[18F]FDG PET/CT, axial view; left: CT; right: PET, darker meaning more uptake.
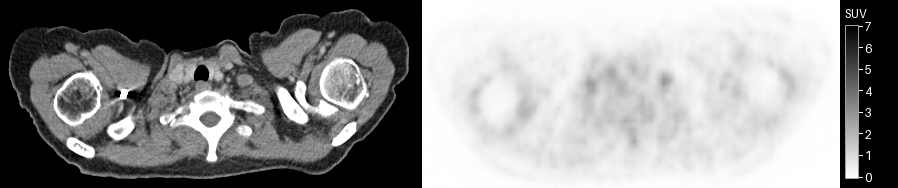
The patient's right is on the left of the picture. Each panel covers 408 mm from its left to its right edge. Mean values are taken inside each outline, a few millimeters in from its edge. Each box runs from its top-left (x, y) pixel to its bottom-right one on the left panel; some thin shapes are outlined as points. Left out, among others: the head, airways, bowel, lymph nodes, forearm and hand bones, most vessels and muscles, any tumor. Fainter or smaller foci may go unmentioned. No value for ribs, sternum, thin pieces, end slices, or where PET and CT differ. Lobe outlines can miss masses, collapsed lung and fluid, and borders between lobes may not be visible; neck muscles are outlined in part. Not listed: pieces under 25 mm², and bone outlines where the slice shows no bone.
Level of the thoracic inlet.
Left thyroid lobe at (203, 60) to (221, 79). Right thyroid lobe at (184, 61) to (202, 82). Left deep back muscles, (220, 131) to (245, 155), SUVmean 0.8. Right deep back muscles (175, 130) to (205, 153): SUVmean 0.8. Left clavicle, (278, 87) to (310, 123), SUVmean 1.0. The right clavicle is at (107, 116) to (133, 139), SUVmean 0.7. Left humerus (320, 58) to (366, 108): SUVmean 0.4. Right humerus (54, 72) to (100, 124): SUVmean 0.4. Left scapula outline (298, 84) (304, 87) (303, 96) (310, 106) (316, 106) (323, 98) (337, 106) (338, 110) (329, 115) (310, 116) (298, 104) (295, 93) and (333, 122) to (356, 145): SUVmean 0.8. Right scapula (67, 137) to (93, 157): SUVmean 0.6. The vertebrae (parts of three levels) are at (195, 91) to (217, 101) and outline (218, 99) (223, 99) (234, 118) (215, 142) (215, 159) (209, 159) (209, 140) (200, 130) (189, 124) (173, 127) (170, 123) (178, 117) (188, 116) (192, 112) (190, 103) (206, 105) and (238, 125) to (249, 135), SUVmean 1.6. Right rib at (176, 106) to (186, 112) and (160, 115) to (174, 122). Left rib at (229, 99) to (263, 113).